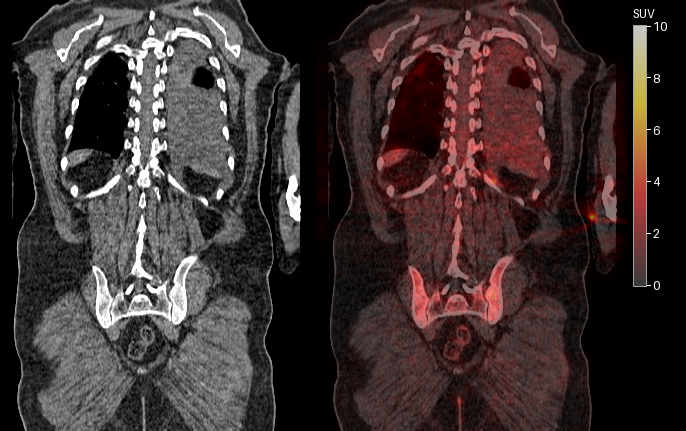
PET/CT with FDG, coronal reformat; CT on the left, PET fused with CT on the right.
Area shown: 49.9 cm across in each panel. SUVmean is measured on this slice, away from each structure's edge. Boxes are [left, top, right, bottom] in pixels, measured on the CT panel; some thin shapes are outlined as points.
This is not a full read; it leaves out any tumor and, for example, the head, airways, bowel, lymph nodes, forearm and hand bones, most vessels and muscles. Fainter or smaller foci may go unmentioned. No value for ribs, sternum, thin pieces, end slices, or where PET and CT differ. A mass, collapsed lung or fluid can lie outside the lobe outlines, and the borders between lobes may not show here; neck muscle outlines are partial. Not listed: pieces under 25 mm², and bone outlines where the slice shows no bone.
The plane lies in the back part of the trunk.
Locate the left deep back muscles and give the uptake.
At [143, 187, 189, 273] and [154, 13, 173, 38]; SUVmean 0.9.
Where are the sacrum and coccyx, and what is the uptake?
At [110, 283, 170, 323] and [126, 283, 133, 293] and [138, 367, 142, 372]; SUVmean 2.0.
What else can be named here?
Left scapula: outline 196,7 200,13 204,11 205,13 207,11 210,15 211,13 213,20 219,22 219,25 224,30 228,45 238,45 237,57 226,48 222,30 209,18 208,20 204,16 199,14 196,16 194,14; SUVmean 1.5
Left lower lobe: [192, 71, 213, 89]
Right ribs: [97, 37, 109, 46] and [112, 45, 126, 51] and [85, 56, 98, 68] and [129, 58, 132, 68] and [76, 77, 85, 89] and [130, 77, 135, 87] and [130, 96, 133, 106] and [72, 99, 78, 111] and [129, 118, 132, 126] and [65, 126, 71, 138] and [125, 141, 129, 147] and [61, 157, 66, 168] and outline 113,176 117,176 117,179 113,185 104,192 99,192 98,194 88,198 88,193 105,186 and [71, 186, 76, 196]
Right ilium: [93, 266, 111, 327]; SUVmean 3.1
Right deep back muscles: [90, 182, 138, 284] and [126, 17, 147, 46]; SUVmean 1.0
Spleen: [192, 163, 220, 177]; SUVmean 1.6
Right upper lobe: [101, 52, 115, 61]
Left ilium: [169, 257, 194, 323]; SUVmean 3.2
Right gluteus maximus: [41, 292, 128, 430]; SUVmean 0.6
Left upper lobe: [196, 67, 213, 81]
Left gluteus maximus: [157, 296, 248, 430]; SUVmean 0.7
Vertebrae (parts of 15 levels): [149, 11, 154, 20] and [148, 26, 153, 35] and [165, 30, 173, 40] and [143, 37, 162, 48] and [129, 49, 145, 63] and [155, 49, 164, 59] and [136, 64, 142, 74] and [155, 66, 158, 76] and [136, 82, 140, 93] and [154, 84, 158, 96] and [135, 101, 139, 111] and [153, 101, 157, 113] and [134, 118, 138, 132] and [153, 118, 158, 130] and [131, 137, 140, 164] and [150, 139, 158, 166] and [126, 165, 133, 173] and [138, 165, 149, 186] and [153, 165, 163, 177] and [155, 187, 159, 198] and [139, 193, 144, 207] and [136, 214, 145, 231] and [136, 234, 142, 246] and [135, 247, 140, 263] and [131, 264, 148, 276]; SUVmean 2.1
Right scapula: outline 100,15 103,15 103,20 98,25 93,25 89,29 82,29 68,47 64,61 61,61 57,53 58,49 65,49 70,44 77,30 80,30 83,26 86,28 91,22 95,22; SUVmean 1.6
Left gluteus medius: [186, 264, 217, 310]; SUVmean 0.7
Right lower lobe: [69, 58, 128, 156]; SUVmean 0.9
Liver: [68, 150, 90, 166]; SUVmean 2.5
Right gluteus medius: [82, 272, 95, 303]; SUVmean 0.9
Left ribs: outline 177,28 187,28 191,32 196,32 206,37 210,43 209,48 194,36 175,35 and [167, 45, 172, 55] and [210, 58, 218, 68] and [161, 60, 165, 74] and [217, 79, 224, 91] and [160, 79, 163, 91] and [160, 97, 162, 108] and [220, 101, 225, 115] and [160, 118, 164, 126] and [223, 127, 227, 140] and [160, 141, 165, 149] and [228, 157, 232, 168] and [168, 174, 181, 188] and [217, 189, 221, 198] and [198, 197, 206, 203]
Left humerus: [286, 174, 299, 211]; SUVmean 1.1
A focus of increased uptake lies at the level of the abdomen, 21 cm left of the midline, at [272, 214, 278, 218]; peak SUV 6.7 in this picture.
There is increased uptake at [174, 180, 179, 183] (peak SUV 5.1 in this picture).